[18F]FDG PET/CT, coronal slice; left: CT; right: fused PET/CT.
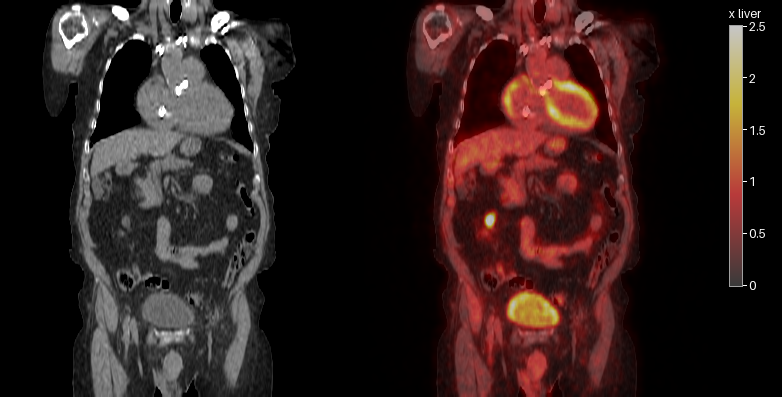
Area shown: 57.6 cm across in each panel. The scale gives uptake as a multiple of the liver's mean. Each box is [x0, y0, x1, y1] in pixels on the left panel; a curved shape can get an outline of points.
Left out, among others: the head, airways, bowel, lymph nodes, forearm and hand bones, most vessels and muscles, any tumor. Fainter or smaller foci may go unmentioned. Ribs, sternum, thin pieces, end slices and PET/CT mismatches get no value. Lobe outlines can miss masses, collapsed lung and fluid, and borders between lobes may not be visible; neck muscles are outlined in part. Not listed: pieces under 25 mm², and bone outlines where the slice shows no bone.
The plane lies in the front part of the trunk.
Urinary bladder [143, 294, 192, 327]: peak over 2.5 x liver, where the scale ends. Gallbladder at [94, 178, 98, 180]. Right kidney: [119, 231, 122, 237]. The liver is at [90, 128, 183, 177], mean uptake on this slice 0.9 times the whole liver's mean. Right middle lobe, [91, 81, 139, 140], mean uptake 0.3 times the liver's. The left upper lobe is at outline 205,47 221,47 229,59 232,71 235,72 235,80 238,81 248,137 251,141 251,149 245,143 241,143 240,140 236,140 233,137 232,122 236,118 236,106 233,105 232,100 222,90 220,84 214,80 209,71 209,66 206,65 205,59 202,58 201,53, mean uptake 0.2 times the liver's. Right upper lobe [103, 41, 150, 83]: mean uptake 0.2 times the liver's. Pancreas [139, 153, 192, 193]: mean uptake 0.7 times the liver's. The stomach is at [180, 138, 201, 155] and [119, 166, 129, 171], mean uptake 0.9 times the liver's. Left thyroid lobe [181, 0, 196, 21]: mean uptake 0.7 times the liver's. Right thyroid lobe at [162, 0, 168, 15]. Myocardium outline 199,81 207,81 208,84 213,84 213,87 218,88 232,106 233,115 231,121 228,127 225,130 220,130 219,133 198,133 194,127 190,127 187,124 182,115 179,100 181,97 186,96 190,84 198,84: mean uptake 1.6 times the liver's. Right atrium [138, 78, 174, 127]: mean uptake 1.0 times the liver's. Left ventricle [192, 91, 227, 127] and [183, 91, 186, 96]: mean uptake 1.0 times the liver's. Right ventricle, outline 175,100 178,100 184,121 190,128 194,128 196,133 194,130 179,130 178,127 173,127 171,124 174,118, mean uptake 0.6 times the liver's. Aorta, [162, 47, 181, 87], mean uptake 0.8 times the liver's. The right external iliac or femoral artery is at [123, 316, 129, 343]. Right external iliac or femoral vein at [130, 319, 137, 337]. The junction of the right ventricular outflow tract and the main pulmonary artery is at [182, 59, 202, 83], mean uptake 0.8 times the liver's. Left iliopsoas: [233, 300, 238, 312]. Right iliopsoas: [104, 294, 118, 330]. Left clavicle: [211, 13, 228, 30] and [191, 34, 198, 43]. Right clavicle at [113, 6, 127, 21]. The right humerus is at [59, 13, 87, 49], mean uptake 0.3 times the liver's. Right scapula: [72, 6, 79, 12]. The sternum is at [177, 41, 180, 43]. The right ribs are at [131, 34, 142, 40] and [116, 44, 121, 52] and [106, 59, 110, 71] and [100, 81, 101, 93] and [97, 100, 99, 112] and [91, 119, 95, 127] and [85, 141, 88, 152] and [83, 169, 88, 177]. Left ribs at [211, 38, 217, 43] and [225, 50, 229, 58] and [235, 69, 238, 77] and [241, 88, 244, 96] and [244, 106, 247, 115] and [248, 122, 251, 130] and [253, 144, 257, 155].
Increased uptake in or close to the urinary bladder lies at [146, 300, 152, 315], [157, 294, 161, 299] and [185, 309, 191, 318]; highest among them: peak over 2.5 x liver, where the scale ends.
Further areas of uptake in the abdomen or pelvis: [121, 216, 129, 224]; peak over 2.5 x liver, where the scale ends.